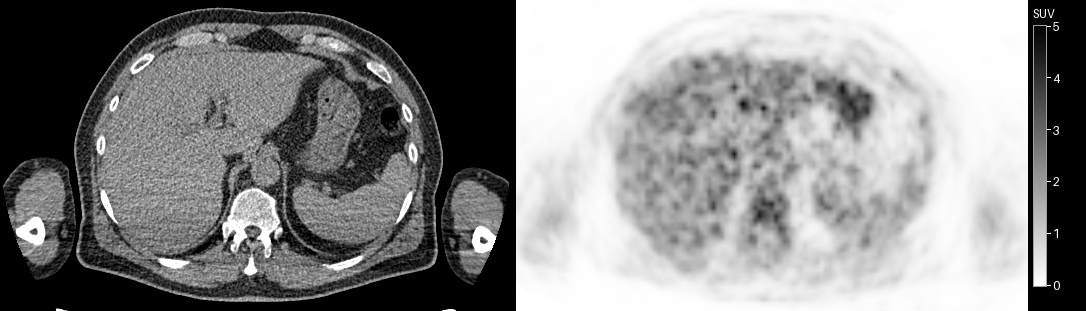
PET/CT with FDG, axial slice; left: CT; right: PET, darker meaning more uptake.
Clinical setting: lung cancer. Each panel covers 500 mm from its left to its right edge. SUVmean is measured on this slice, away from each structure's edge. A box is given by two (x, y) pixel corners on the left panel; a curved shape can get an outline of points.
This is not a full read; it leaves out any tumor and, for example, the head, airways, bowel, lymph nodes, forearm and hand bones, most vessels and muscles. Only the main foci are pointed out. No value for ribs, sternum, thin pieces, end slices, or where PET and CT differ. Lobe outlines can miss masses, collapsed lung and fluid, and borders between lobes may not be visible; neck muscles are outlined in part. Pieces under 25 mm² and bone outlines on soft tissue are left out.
The slice passes through the abdomen.
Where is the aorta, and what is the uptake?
At (251, 156)-(280, 186); mean SUV 1.8.
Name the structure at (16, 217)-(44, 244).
Right humerus, mean SUV 1.0.
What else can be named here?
Left paraspinal muscles: (258, 252)-(320, 285); mean SUV 0.8
Left humerus: (472, 226)-(495, 252); mean SUV 0.7
Spleen: (292, 153)-(408, 243); mean SUV 1.7
Vertebrae (parts of two levels): (228, 189)-(279, 257) and (244, 258)-(256, 274); mean SUV 2.9
Right ribs: (131, 53)-(153, 72) and (111, 96)-(117, 109) and (97, 136)-(103, 152) and (101, 190)-(116, 222) and (223, 223)-(231, 237) and (158, 258)-(188, 267)
Right paraspinal muscles: (184, 250)-(245, 283); mean SUV 0.9
Liver: (104, 50)-(322, 252); mean SUV 2.0
Stomach with its contents: (303, 76)-(360, 171); mean SUV 2.4; in or next to it: SUV up to 4.5 here
Portal or splenic vein: (208, 95)-(222, 128) and (324, 184)-(330, 191)
Left ribs: (372, 66)-(390, 82) and (403, 103)-(411, 120) and (409, 143)-(416, 160) and (397, 192)-(411, 222) and (275, 228)-(280, 235) and (328, 256)-(362, 268)
IVC: (223, 144)-(242, 154)